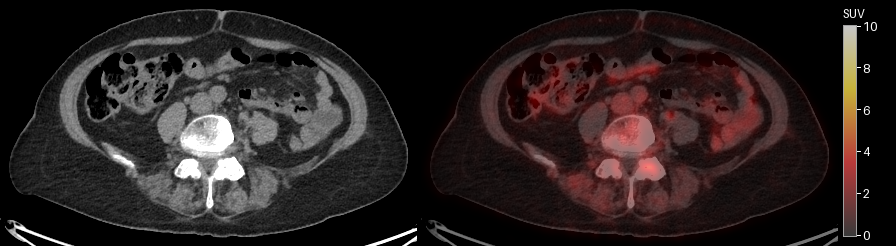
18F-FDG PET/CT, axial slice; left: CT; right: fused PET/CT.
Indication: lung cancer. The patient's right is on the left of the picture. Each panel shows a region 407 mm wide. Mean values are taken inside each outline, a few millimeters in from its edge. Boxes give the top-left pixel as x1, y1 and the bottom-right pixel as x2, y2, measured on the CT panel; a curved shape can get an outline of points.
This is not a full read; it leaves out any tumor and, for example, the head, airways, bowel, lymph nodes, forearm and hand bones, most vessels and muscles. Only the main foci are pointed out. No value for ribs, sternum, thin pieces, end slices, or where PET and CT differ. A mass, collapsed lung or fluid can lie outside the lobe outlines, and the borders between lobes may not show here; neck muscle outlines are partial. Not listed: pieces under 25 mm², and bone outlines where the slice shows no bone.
Abdominal level.
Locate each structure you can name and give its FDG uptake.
[{"structure": "aorta", "location": "x1=215 y1=88 x2=223 y2=99"}, {"structure": "IVC", "location": "x1=191 y1=92 x2=211 y2=113", "uptake": "mean SUV 2.0"}, {"structure": "left paraspinal muscles", "location": "x1=217 y1=171 x2=274 y2=214", "uptake": "mean SUV 1.0"}, {"structure": "right paraspinal muscles", "location": "x1=139 y1=173 x2=203 y2=213", "uptake": "mean SUV 1.3"}, {"structure": "left psoas muscle", "location": "x1=244 y1=114 x2=275 y2=143", "uptake": "mean SUV 0.8"}, {"structure": "right psoas muscle", "location": "x1=159 y1=103 x2=185 y2=142", "uptake": "mean SUV 0.8"}, {"structure": "right iliac bone", "location": "x1=110 y1=153 x2=127 y2=163"}, {"structure": "vertebrae (parts of two levels)", "location": "x1=182 y1=115 x2=233 y2=151 and x1=220 y1=158 x2=243 y2=179 and x1=175 y1=159 x2=196 y2=177 and x1=215 y1=163 x2=235 y2=179 and x1=183 y1=165 x2=200 y2=177 and x1=206 y1=192 x2=212 y2=207", "uptake": "mean SUV 2.2"}]